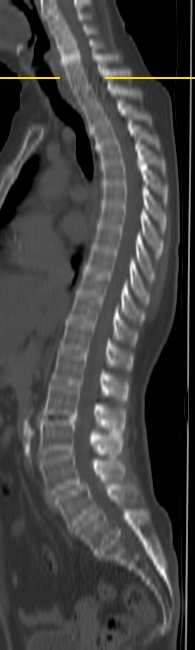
The yellow line on this side view shows where the following axial slice lies.
The slice is at C7.
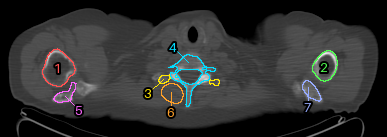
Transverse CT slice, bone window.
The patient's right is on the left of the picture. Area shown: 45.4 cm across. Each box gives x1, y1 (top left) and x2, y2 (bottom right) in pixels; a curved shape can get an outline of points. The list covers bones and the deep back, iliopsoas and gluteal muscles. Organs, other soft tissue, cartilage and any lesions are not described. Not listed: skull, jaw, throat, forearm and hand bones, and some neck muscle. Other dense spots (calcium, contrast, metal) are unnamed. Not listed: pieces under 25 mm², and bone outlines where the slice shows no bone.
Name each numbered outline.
1: right humerus
2: left humerus
3: T1 vertebra
4: C7 vertebra
5: right scapula
6: right deep back muscles
7: left scapula
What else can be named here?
Part of C6: x1=189 y1=53 x2=197 y2=55
Right 1st rib: x1=152 y1=75 x2=157 y2=79
Left clavicle: x1=295 y1=85 x2=300 y2=92
Right clavicle: x1=76 y1=81 x2=95 y2=94
Left deep back muscles: x1=194 y1=85 x2=217 y2=104